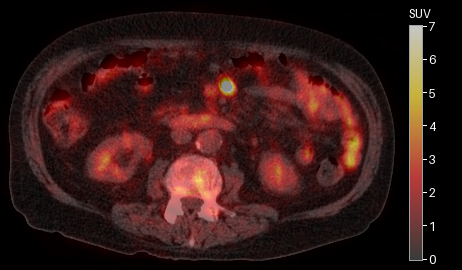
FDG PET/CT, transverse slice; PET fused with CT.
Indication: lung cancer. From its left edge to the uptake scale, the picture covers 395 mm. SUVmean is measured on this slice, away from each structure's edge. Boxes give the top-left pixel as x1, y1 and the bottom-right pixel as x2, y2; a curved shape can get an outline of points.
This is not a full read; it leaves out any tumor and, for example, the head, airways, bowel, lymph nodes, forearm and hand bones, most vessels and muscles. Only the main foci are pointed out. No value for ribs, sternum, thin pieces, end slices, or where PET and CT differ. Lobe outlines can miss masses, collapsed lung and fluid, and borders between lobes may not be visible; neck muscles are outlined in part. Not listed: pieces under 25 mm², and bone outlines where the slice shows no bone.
The slice passes through the abdomen.
Structures:
Left kidney: x1=259 y1=151 x2=298 y2=192; SUVmean 2.3
Right kidney: x1=87 y1=133 x2=149 y2=181; SUVmean 2.2
Aorta: x1=196 y1=130 x2=221 y2=152; SUVmean 1.6
Inferior vena cava: x1=171 y1=128 x2=190 y2=143; SUVmean 1.4
Left deep back muscles: x1=197 y1=215 x2=261 y2=246; SUVmean 0.8
Right deep back muscles: x1=119 y1=213 x2=186 y2=244; SUVmean 0.8
Left psoas: x1=224 y1=165 x2=241 y2=200; SUVmean 1.1
Right psoas: x1=147 y1=159 x2=164 y2=197; SUVmean 0.9
Vertebrae (parts of two levels): x1=165 y1=157 x2=234 y2=222 and x1=172 y1=209 x2=182 y2=219 and x1=198 y1=212 x2=208 y2=219 and x1=189 y1=238 x2=193 y2=245; SUVmean 2.9
There is increased uptake outside the named organs at x1=220 y1=78 x2=234 y2=94 and x1=348 y1=139 x2=357 y2=165 (highest among them: peak above SUV 7, the top of the scale).